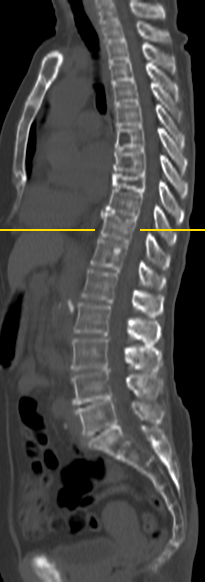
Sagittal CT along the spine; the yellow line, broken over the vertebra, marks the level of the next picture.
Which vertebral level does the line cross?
The line runs through the body of T11.
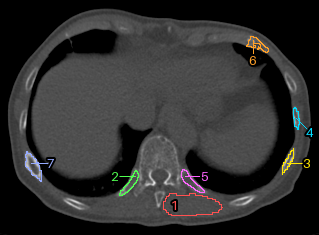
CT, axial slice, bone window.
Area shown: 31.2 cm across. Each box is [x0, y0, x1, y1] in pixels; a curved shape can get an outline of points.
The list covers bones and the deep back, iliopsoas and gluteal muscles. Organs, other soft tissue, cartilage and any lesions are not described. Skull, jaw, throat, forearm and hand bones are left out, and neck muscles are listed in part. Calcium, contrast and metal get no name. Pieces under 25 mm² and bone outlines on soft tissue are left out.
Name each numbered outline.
1: left deep back muscles
2: right 11th rib
3: left 9th rib
4: left 8th rib
5: left 11th rib
6: left 6th rib
7: right 9th rib
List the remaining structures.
Part of T10: [154, 191, 164, 206]
T11 vertebra: [134, 136, 179, 195]
Left 7th rib: [285, 73, 296, 93]
Left 10th rib: [229, 196, 253, 206]
Right 7th rib: [25, 68, 36, 92]
Right 8th rib: [20, 110, 25, 132]
Right 10th rib: [63, 198, 88, 209]
Right deep back muscles: [109, 193, 153, 214]